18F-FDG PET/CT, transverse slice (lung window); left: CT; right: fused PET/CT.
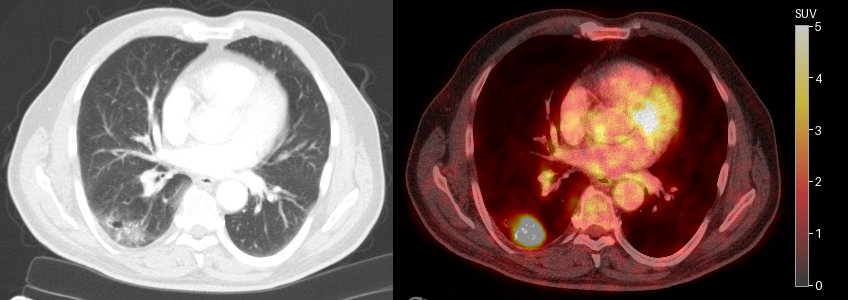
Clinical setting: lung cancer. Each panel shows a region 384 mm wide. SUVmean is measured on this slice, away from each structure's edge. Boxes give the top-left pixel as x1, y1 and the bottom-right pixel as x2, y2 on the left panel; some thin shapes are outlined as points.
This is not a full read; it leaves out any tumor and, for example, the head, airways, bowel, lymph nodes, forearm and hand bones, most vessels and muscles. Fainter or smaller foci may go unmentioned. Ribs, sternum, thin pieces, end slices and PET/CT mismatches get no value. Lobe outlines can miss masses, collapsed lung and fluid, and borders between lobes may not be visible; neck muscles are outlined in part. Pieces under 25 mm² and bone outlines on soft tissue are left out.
Thoracic level.
[{"structure": "left lower lobe", "location": "x1=224 y1=176 x2=318 y2=256", "uptake": "SUVmean about 0.8"}, {"structure": "right lower lobe", "location": "x1=85 y1=163 x2=191 y2=244", "uptake": "SUVmean about 1.0"}, {"structure": "right middle lobe", "location": "x1=76 y1=37 x2=206 y2=188", "uptake": "SUVmean about 0.6"}, {"structure": "left upper lobe", "location": "x1=225 y1=35 x2=329 y2=185", "uptake": "SUVmean about 0.6"}, {"structure": "right upper lobe", "location": "x1=158 y1=35 x2=181 y2=41"}, {"structure": "myocardium", "location": "x1=235 y1=82 x2=286 y2=148", "uptake": "SUVmean about 3.5"}, {"structure": "left atrium", "location": "x1=178 y1=132 x2=257 y2=176", "uptake": "SUVmean about 2.2"}, {"structure": "right atrium", "location": "x1=162 y1=82 x2=192 y2=138", "uptake": "SUVmean about 2.3"}, {"structure": "left ventricle", "location": "x1=235 y1=106 x2=271 y2=141"}, {"structure": "right ventricle", "location": "x1=196 y1=60 x2=260 y2=107", "uptake": "SUVmean about 1.9"}, {"structure": "aorta", "location": "x1=193 y1=108 x2=232 y2=136 and x1=216 y1=180 x2=246 y2=210", "uptake": "SUVmean about 2.5"}, {"structure": "left deep back muscles", "location": "x1=205 y1=249 x2=240 y2=272", "uptake": "SUVmean about 0.8"}, {"structure": "right deep back muscles", "location": "x1=150 y1=246 x2=192 y2=268", "uptake": "SUVmean about 0.8"}, {"structure": "left scapula", "location": "outline 354,190 357,191 357,195 353,203 330,227 323,230 333,212"}, {"structure": "right scapula", "location": "outline 38,167 48,178 56,199 63,211 75,222 75,226 62,215 50,193 39,184 36,176"}, {"structure": "sternum", "location": "x1=192 y1=23 x2=233 y2=39"}, {"structure": "vertebrae (parts of two levels)", "location": "x1=181 y1=189 x2=220 y2=230 and x1=176 y1=234 x2=217 y2=250 and x1=195 y1=254 x2=201 y2=265", "uptake": "SUVmean about 2.4"}, {"structure": "right ribs", "location": "x1=75 y1=68 x2=92 y2=99 and x1=68 y1=128 x2=75 y2=156 and outline 76,183 83,191 84,201 91,214 95,231 105,245 117,252 110,252 102,245 85,221 76,195 and x1=166 y1=227 x2=180 y2=242"}, {"structure": "left ribs", "location": "x1=315 y1=74 x2=331 y2=101 and x1=332 y1=122 x2=337 y2=145 and x1=321 y1=163 x2=329 y2=195 and outline 222,220 228,240 243,253 258,258 280,253 295,239 302,226 311,221 300,244 283,261 260,266 245,263 228,250 217,234"}]
Focal uptake in the right lung field, in or next to the right lower lobe, at x1=118 y1=216 x2=147 y2=245: peak over SUV 5, where the scale ends.